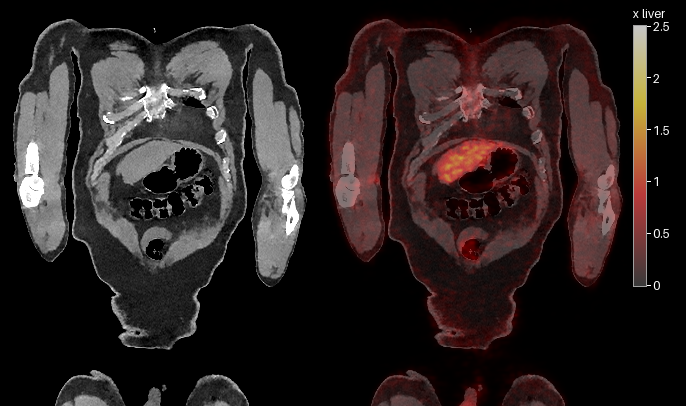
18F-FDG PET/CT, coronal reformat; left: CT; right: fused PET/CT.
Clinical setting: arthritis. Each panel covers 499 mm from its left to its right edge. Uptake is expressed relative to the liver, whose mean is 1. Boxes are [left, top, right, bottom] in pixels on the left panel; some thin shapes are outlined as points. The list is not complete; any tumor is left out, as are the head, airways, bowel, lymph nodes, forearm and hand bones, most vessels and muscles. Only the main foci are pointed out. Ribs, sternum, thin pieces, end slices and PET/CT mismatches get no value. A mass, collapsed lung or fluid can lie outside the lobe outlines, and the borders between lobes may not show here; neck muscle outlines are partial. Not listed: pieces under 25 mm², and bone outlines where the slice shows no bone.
The plane lies in the front part of the trunk.
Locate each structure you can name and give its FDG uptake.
Liver, [115, 140, 181, 183], here 1.0 times the whole liver's mean. Left upper lobe at [183, 96, 203, 105]. Stomach [141, 145, 203, 193]: mean uptake 0.2 times the liver's. The left humerus is at [282, 162, 298, 189], mean uptake 0.3 times the liver's. Right humerus [25, 137, 43, 189]: mean uptake 0.2 times the liver's. Sternum at [145, 84, 166, 119]. Left ribs at [200, 89, 204, 98] and [208, 106, 217, 118] and [222, 132, 225, 139].